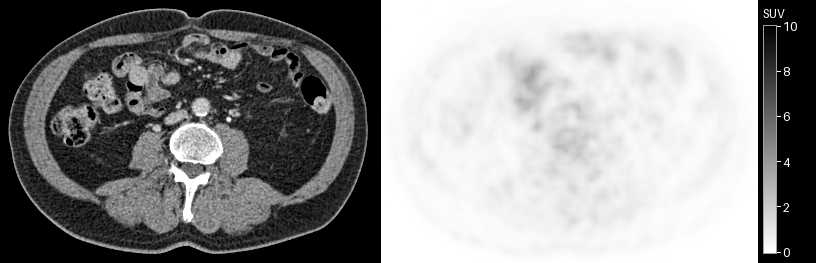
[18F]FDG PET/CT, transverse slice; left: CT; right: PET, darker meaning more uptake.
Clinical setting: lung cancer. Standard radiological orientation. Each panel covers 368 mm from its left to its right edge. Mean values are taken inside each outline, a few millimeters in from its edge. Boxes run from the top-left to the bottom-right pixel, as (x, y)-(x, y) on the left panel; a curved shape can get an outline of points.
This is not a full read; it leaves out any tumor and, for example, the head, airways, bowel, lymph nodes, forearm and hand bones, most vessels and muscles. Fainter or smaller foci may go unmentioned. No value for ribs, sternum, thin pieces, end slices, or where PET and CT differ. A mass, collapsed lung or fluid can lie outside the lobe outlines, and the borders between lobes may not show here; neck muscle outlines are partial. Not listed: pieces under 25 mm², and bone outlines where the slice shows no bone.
Abdominal level.
The aorta is at (192, 98)-(209, 115), SUVmean 1.7. Inferior vena cava at (166, 110)-(186, 123). Left deep back muscles, (195, 187)-(263, 231), SUVmean 0.8. The right deep back muscles are at (110, 182)-(182, 229), SUVmean 0.6. Left psoas, (221, 127)-(246, 175), SUVmean 0.8. The right psoas is at (133, 131)-(162, 169), SUVmean 0.7. Vertebra, (170, 124)-(222, 163) and outline (173, 167) (182, 171) (189, 179) (208, 175) (206, 183) (198, 184) (192, 193) (189, 220) (184, 218) (186, 185) (183, 181) (175, 180), SUVmean 1.7.